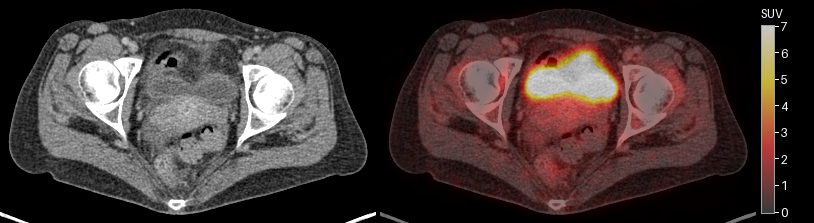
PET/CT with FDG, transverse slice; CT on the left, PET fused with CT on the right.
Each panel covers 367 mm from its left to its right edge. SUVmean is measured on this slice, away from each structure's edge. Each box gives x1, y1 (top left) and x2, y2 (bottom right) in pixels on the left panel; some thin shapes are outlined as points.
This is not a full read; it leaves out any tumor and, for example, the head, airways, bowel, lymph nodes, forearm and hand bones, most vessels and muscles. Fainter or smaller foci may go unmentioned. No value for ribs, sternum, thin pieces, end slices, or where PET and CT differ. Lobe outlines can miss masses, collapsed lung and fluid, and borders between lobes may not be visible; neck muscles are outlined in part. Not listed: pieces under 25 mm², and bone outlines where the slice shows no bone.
Pelvis.
The urinary bladder is at x1=189 y1=72 x2=237 y2=103, peak above SUV 7, the top of the scale. Left external iliac or femoral artery: x1=253 y1=46 x2=261 y2=52. Right external iliac or femoral artery: x1=122 y1=36 x2=129 y2=45. Left external iliac or femoral vein: x1=242 y1=49 x2=253 y2=60. Right external iliac or femoral vein at x1=128 y1=41 x2=138 y2=52. Left gluteus maximus, outline 327,127 332,129 333,142 318,159 259,169 220,191 205,191 208,178 231,161 256,150 292,146, SUVmean 0.6. The right gluteus maximus is at outline 45,116 71,132 96,138 120,150 146,172 152,183 152,194 145,194 101,166 51,152 40,137 40,121, SUVmean 0.6. Left gluteus medius: outline 321,95 323,95 326,107 323,122 318,131 307,137 301,137 302,132 314,119 314,112. Right gluteus medius, x1=45 y1=75 x2=59 y2=117, SUVmean 1.0. Left gluteus minimus: outline 311,81 313,84 312,106 300,122 291,123. The right gluteus minimus is at x1=54 y1=81 x2=81 y2=112. Left iliopsoas x1=256 y1=44 x2=293 y2=66: SUVmean 0.7. Right iliopsoas, x1=93 y1=33 x2=121 y2=55, SUVmean 0.7. Left hip bone around the acetabulum x1=237 y1=64 x2=284 y2=143: SUVmean 1.1. Right hip bone around the acetabulum outline 119,58 141,60 140,69 132,76 121,106 124,135 97,117 88,106 93,101 109,100 116,84 121,82 122,75 119,74 117,79 116,70 111,65: SUVmean 1.2. The coccyx or lowest sacrum is at x1=168 y1=200 x2=184 y2=208. The left femur is at x1=253 y1=74 x2=294 y2=113, SUVmean 0.5. Right femur x1=78 y1=60 x2=120 y2=103: SUVmean 0.5.
Increased uptake in or close to the urinary bladder lies at x1=145 y1=51 x2=237 y2=103; peak above SUV 7, the top of the scale.